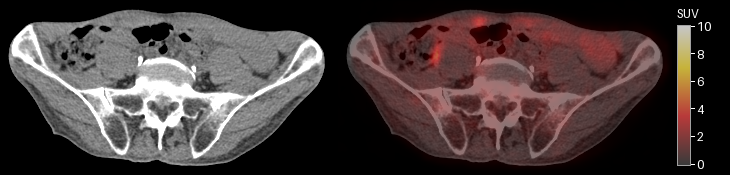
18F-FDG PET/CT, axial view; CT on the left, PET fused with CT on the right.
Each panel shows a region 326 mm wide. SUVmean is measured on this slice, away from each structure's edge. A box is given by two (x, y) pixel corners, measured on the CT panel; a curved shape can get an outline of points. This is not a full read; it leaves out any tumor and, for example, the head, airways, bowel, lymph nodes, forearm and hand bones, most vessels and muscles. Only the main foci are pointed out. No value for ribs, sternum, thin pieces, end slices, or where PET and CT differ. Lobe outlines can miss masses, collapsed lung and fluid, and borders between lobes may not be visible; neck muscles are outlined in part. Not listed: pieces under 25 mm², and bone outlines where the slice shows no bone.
Pelvic level.
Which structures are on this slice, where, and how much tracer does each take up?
Left iliac artery at (192, 62)-(207, 71). Right iliac artery: (134, 55)-(141, 62). Right iliac vein: (128, 60)-(137, 73). Left deep back muscles, (166, 131)-(187, 159), SUVmean about 0.6. Right deep back muscles, (131, 129)-(153, 156), SUVmean about 0.8. Left gluteus maximus, (214, 129)-(254, 153), SUVmean about 0.8. Right gluteus maximus (65, 120)-(104, 150): SUVmean about 0.6. Left gluteus medius, outline (309, 72) (313, 74) (311, 87) (292, 97) (267, 118) (242, 130) (229, 131) (226, 128) (249, 103) (296, 82), SUVmean about 0.6. Right gluteus medius outline (20, 63) (30, 66) (84, 105) (94, 117) (93, 124) (78, 121) (57, 110) (36, 85) (18, 73): SUVmean about 0.9. The left iliopsoas is at (206, 48)-(285, 90), SUVmean about 0.9. Right iliopsoas (49, 43)-(128, 87): SUVmean about 1.0. Left ilium outline (309, 37) (321, 49) (318, 64) (251, 97) (231, 114) (216, 141) (194, 158) (191, 139) (197, 126) (217, 104) (218, 95) (223, 92) (253, 94) (270, 85) (285, 73) (295, 52): SUVmean about 1.0. Right ilium outline (28, 25) (33, 26) (45, 64) (55, 74) (80, 89) (104, 88) (105, 99) (114, 116) (127, 129) (125, 153) (117, 153) (111, 147) (95, 115) (73, 90) (12, 53) (14, 38): SUVmean about 1.0. Sacrum, (105, 75)-(217, 145), SUVmean about 1.2. Vertebra: (145, 57)-(184, 68).